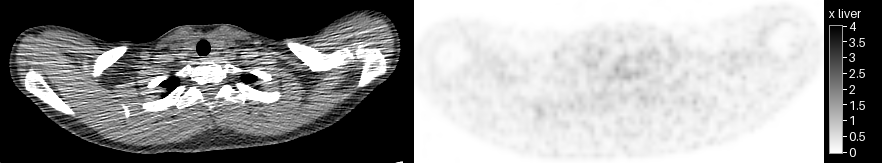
FDG PET/CT, axial slice; left: CT; right: PET, darker meaning more uptake.
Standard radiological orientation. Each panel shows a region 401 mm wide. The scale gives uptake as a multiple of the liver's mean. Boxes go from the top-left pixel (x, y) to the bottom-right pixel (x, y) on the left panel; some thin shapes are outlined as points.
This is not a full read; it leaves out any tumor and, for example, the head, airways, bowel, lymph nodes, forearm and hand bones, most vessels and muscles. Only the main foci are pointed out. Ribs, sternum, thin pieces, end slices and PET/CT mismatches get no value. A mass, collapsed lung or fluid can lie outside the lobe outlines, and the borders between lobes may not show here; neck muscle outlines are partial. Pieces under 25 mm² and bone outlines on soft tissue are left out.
The slice passes through the thoracic inlet.
The right upper lobe is at (163, 82) to (175, 87). The left thyroid lobe is at (204, 34) to (222, 48). The right thyroid lobe is at (188, 34) to (203, 49). Left deep back muscles (216, 102) to (244, 127): mean uptake 0.4 times the liver's. Right deep back muscles, (175, 103) to (206, 128), mean uptake 0.3 times the liver's. The left clavicle is at (288, 42) to (354, 70), mean uptake 0.4 times the liver's. Right clavicle (90, 46) to (126, 76): mean uptake 0.2 times the liver's. The left scapula is at (355, 41) to (384, 86), mean uptake 0.2 times the liver's. Right scapula outline (44, 54) (50, 55) (54, 62) (44, 79) (73, 114) (56, 109) (26, 86) (32, 62) and (65, 59) to (90, 77): mean uptake 0.3 times the liver's. Vertebrae (parts of two levels), (190, 62) to (226, 84) and (218, 85) to (244, 104) and (176, 86) to (201, 108), mean uptake 0.8 times the liver's. Right ribs at (178, 66) to (189, 76) and (149, 75) to (166, 87) and outline (181, 86) (185, 88) (174, 104) (160, 110) (147, 110) (144, 107) (145, 103) (164, 99). Left ribs at (227, 65) to (239, 72) and (252, 71) to (271, 81) and (236, 83) to (278, 102).